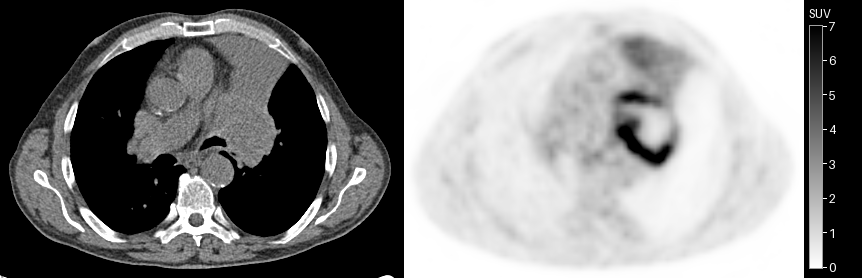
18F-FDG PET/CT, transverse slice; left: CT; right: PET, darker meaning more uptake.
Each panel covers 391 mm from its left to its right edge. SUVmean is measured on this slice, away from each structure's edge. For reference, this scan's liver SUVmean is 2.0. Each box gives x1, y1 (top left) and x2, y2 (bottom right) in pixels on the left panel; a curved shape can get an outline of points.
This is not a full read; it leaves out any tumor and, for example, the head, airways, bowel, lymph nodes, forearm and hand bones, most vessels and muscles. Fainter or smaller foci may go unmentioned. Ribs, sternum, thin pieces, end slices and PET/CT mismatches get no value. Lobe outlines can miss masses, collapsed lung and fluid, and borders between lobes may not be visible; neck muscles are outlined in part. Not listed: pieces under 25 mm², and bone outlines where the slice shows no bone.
Chest.
The lower lobe of the left lung is at x1=218 y1=158 x2=313 y2=235, mean SUV 0.3, well below the liver. Lower lobe of the right lung x1=84 y1=165 x2=184 y2=233: mean SUV 0.7, well below the liver. The upper lobe of the left lung is at x1=268 y1=65 x2=325 y2=195, mean SUV 0.4, well below the liver. Upper lobe of the right lung x1=71 y1=40 x2=170 y2=195: mean SUV 0.6, well below the liver. Aorta x1=146 y1=77 x2=185 y2=109 and x1=201 y1=154 x2=234 y2=186: mean SUV 1.8, similar to the liver. Pulmonary artery outline 191,48 204,50 213,62 210,87 197,104 196,126 179,146 143,156 140,145 191,101 188,80 180,69 181,56: mean SUV 1.7, similar to the liver. Left paraspinal muscles, x1=201 y1=236 x2=239 y2=256, mean SUV 1.0. Right paraspinal muscles x1=152 y1=234 x2=193 y2=255: mean SUV 1.0. Left scapula at outline 356,168 364,169 364,177 359,182 350,185 343,192 336,208 323,220 316,222 320,216 329,212 336,205 340,192 349,182. Right scapula: outline 37,170 46,175 49,184 59,193 68,216 82,229 72,225 66,219 58,195 35,180 34,173. Sternum at x1=182 y1=21 x2=216 y2=35. Vertebrae (parts of two levels), x1=160 y1=174 x2=231 y2=243 and x1=194 y1=236 x2=200 y2=244, mean SUV 1.5. Right ribs at x1=100 y1=50 x2=114 y2=66 and x1=64 y1=104 x2=76 y2=132 and x1=63 y1=159 x2=74 y2=189 and x1=169 y1=205 x2=176 y2=218 and outline 81,210 90,211 106,227 114,231 115,237 125,241 104,238 86,221. The left ribs are at x1=269 y1=39 x2=293 y2=58 and x1=317 y1=96 x2=328 y2=121 and x1=326 y1=147 x2=334 y2=176 and outline 318,199 316,212 296,235 285,243 272,243 282,239 289,228 293,227 and x1=215 y1=209 x2=223 y2=222.
Increased uptake in the chest, left of the midline covers x1=203 y1=36 x2=275 y2=168 (peak above the display maximum of SUV 7).